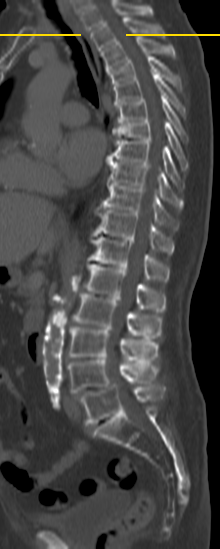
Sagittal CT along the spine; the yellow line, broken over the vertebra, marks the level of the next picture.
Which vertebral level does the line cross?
The line runs through the body of T2.
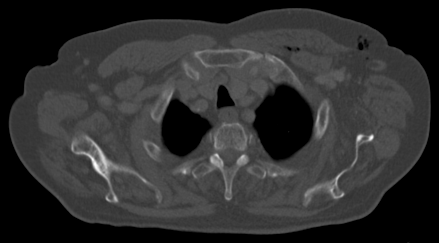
CT, axial slice, bone window.
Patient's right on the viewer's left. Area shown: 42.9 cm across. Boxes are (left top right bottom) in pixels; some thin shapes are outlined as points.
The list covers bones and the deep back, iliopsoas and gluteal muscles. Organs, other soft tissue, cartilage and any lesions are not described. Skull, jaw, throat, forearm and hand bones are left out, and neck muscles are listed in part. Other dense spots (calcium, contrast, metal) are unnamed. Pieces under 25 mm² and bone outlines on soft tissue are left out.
T2 vertebra at (214 123 246 150) and outline 247,159 248,161 240,165 234,172 231,180 231,198 224,198 226,183 224,182 223,172 217,165 234,169. Part of T3 at (192 154 222 178) and (247 165 265 178) and (237 154 246 164). Left 1st rib at outline 267,56 284,60 302,86 302,90 291,82 283,79 274,81 270,78 281,70 277,69 277,65. The left 2nd rib is at (314 102 328 138). Left 3rd rib: (267 165 293 176). Right 1st rib: (150 89 173 122). The right 2nd rib is at (144 142 160 161). Right 3rd rib at (175 163 191 173). Sternum: (193 49 257 67). Left clavicle at (249 64 257 73). Right clavicle: (182 60 199 79). Left scapula: outline 358,134 372,134 373,139 362,143 357,148 356,161 352,167 338,178 337,183 339,188 343,191 343,195 335,198 328,191 321,188 313,193 306,202 304,192 308,188 318,183 330,180 344,169 350,167 355,157 355,140. The right scapula is at outline 77,132 86,133 108,157 132,168 156,186 161,194 160,202 156,191 137,176 114,170 109,181 117,201 107,200 105,196 109,187 106,181 94,171 88,157 71,150 71,139. Left deep back muscles: (235 172 268 199). Right deep back muscles: (189 172 222 199).